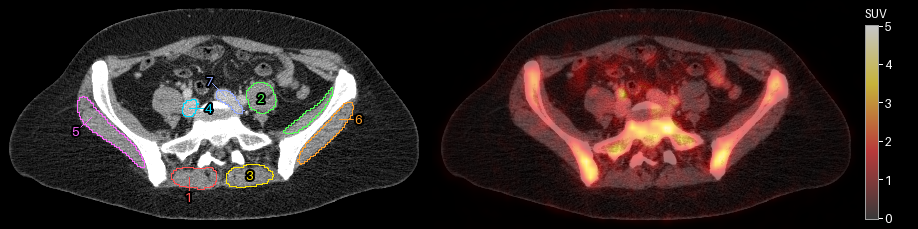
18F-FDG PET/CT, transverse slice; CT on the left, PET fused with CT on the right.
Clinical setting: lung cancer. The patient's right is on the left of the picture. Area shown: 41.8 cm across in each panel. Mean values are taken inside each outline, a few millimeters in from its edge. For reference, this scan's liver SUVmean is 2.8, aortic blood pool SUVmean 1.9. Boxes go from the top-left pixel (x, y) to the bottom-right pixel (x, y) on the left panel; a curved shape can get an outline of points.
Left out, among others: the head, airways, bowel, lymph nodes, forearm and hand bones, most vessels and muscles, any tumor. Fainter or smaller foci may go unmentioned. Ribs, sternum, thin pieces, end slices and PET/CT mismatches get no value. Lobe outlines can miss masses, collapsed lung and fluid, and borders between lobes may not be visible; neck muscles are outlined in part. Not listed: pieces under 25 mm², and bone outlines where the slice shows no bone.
Pelvis.
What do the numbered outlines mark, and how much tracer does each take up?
1: right deep back muscles, SUVmean 0.8
2: left psoas and iliacus, SUVmean 0.7
3: left deep back muscles, SUVmean 0.7
4: right iliac vein
5: right gluteus medius, SUVmean 0.7
6: left gluteus medius, SUVmean 0.6
7: left iliac vein, SUVmean 1.7, below the liver
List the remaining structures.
Left iliac artery: (239, 96) to (247, 104)
Right iliac artery: (183, 88) to (192, 99)
Right psoas: (154, 88) to (182, 118); SUVmean 1.1
Right iliacus: outline (112, 96) (156, 135) (140, 135) (132, 130) (114, 109); SUVmean 0.7
Left ilium: outline (342, 68) (355, 80) (355, 96) (343, 102) (305, 140) (296, 154) (292, 173) (287, 179) (283, 178) (277, 170) (280, 142) (285, 137) (301, 133) (322, 115) (330, 104) (336, 77); SUVmean 2.5
Right ilium: outline (97, 60) (104, 60) (107, 65) (107, 92) (113, 112) (129, 130) (152, 140) (158, 147) (165, 168) (165, 178) (158, 186) (149, 179) (148, 167) (136, 143) (108, 118) (94, 98) (92, 65); SUVmean 2.6
Sacrum: (162, 117) to (270, 161) and (197, 151) to (244, 169); SUVmean 3.0
Vertebra: (203, 102) to (221, 107)